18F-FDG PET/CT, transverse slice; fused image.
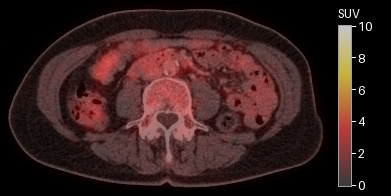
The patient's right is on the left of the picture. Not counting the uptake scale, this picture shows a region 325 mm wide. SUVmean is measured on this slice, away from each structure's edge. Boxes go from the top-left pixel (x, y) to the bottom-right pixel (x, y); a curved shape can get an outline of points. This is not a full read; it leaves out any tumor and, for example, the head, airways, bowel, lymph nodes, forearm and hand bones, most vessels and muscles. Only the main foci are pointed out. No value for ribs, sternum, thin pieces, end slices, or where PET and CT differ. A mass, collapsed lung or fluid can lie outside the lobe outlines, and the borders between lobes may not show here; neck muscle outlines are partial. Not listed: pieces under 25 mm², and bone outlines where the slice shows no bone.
The slice passes through the abdomen.
Outlined structures:
Aorta: (163, 60) to (177, 73)
Inferior vena cava: (143, 67) to (161, 79)
Left deep back muscles: (175, 135) to (239, 173); SUVmean 0.9
Right deep back muscles: (95, 134) to (162, 171); SUVmean 0.8
Left psoas: (192, 80) to (217, 119); SUVmean 1.0
Right psoas: (117, 81) to (141, 117); SUVmean 0.9
Vertebrae (parts of two levels): outline (160, 78) (173, 78) (187, 86) (191, 116) (207, 127) (207, 130) (195, 128) (190, 139) (176, 126) (172, 128) (168, 132) (170, 160) (166, 159) (168, 148) (164, 128) (155, 126) (144, 137) (137, 125) (126, 128) (129, 121) (143, 116) (145, 89) and (149, 129) to (157, 137) and (175, 131) to (181, 139); SUVmean 2.4